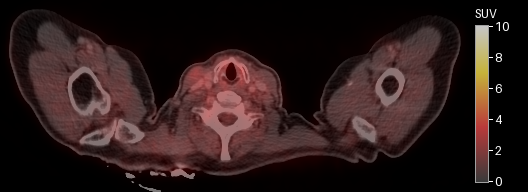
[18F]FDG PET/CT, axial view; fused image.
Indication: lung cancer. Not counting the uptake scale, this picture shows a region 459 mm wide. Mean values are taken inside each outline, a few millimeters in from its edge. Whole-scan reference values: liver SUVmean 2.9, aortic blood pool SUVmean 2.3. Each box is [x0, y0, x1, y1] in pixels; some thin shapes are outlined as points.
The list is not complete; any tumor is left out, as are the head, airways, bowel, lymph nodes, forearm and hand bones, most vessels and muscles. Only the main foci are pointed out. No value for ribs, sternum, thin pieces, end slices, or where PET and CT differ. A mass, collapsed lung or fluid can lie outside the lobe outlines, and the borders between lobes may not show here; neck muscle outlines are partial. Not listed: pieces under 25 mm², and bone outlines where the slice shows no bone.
Lower neck.
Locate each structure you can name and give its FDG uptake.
Structures:
- Right lobe of the thyroid: [206, 72, 211, 80]
- Left paraspinal muscles (part): [232, 132, 256, 153]; mean SUV 1.2
- Right paraspinal muscles (part): [189, 128, 217, 151]; mean SUV 1.3
- Right clavicle: [115, 120, 144, 141]; mean SUV 0.8
- Left humerus: [375, 68, 404, 107]; mean SUV 0.6
- Right humerus: [68, 66, 110, 116]; mean SUV 0.5
- Left scapula: [353, 117, 375, 142]
- Right scapula: [81, 120, 117, 145]
- Cervical vertebrae (parts of two levels): [218, 91, 240, 102] and outline 213,103 223,109 234,109 242,104 244,114 262,114 248,127 229,135 226,143 229,159 221,159 223,140 220,134 192,110 203,108 209,111; mean SUV 1.7